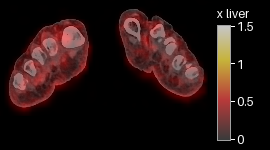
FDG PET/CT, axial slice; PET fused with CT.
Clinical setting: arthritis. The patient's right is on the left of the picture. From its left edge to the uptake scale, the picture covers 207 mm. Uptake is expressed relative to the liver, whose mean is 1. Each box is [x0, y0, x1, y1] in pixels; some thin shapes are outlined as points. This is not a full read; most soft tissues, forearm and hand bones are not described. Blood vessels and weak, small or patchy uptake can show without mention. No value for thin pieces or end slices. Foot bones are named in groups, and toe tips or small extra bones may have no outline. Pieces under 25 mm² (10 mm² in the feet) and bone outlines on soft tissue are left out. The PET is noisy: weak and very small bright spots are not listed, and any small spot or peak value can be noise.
Ankle or foot level.
Structures:
- Left metatarsal and toe bones: outline 158,22 162,24 166,37 174,39 177,51 194,65 197,77 190,78 183,67 178,69 166,47 156,43 152,30 and [124, 16, 140, 40]; about 0.2 x liver
- Right metatarsal and toe bones: outline 47,36 56,41 56,52 47,52 42,61 35,60 34,75 27,74 24,65 34,60 34,48 40,47 and [61, 25, 83, 49] and [15, 73, 25, 89]; about 0.2 x liver